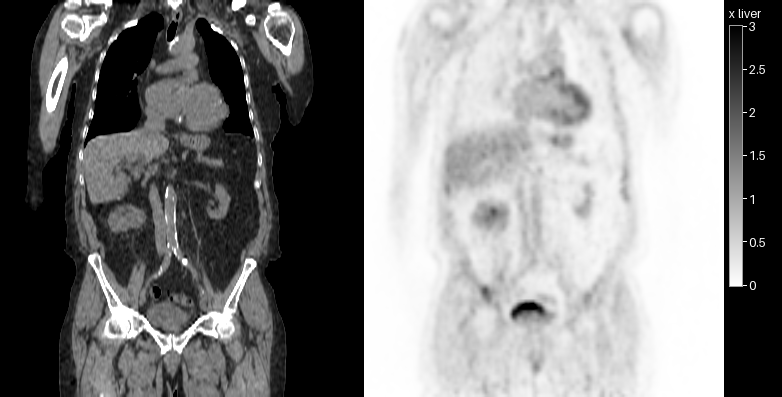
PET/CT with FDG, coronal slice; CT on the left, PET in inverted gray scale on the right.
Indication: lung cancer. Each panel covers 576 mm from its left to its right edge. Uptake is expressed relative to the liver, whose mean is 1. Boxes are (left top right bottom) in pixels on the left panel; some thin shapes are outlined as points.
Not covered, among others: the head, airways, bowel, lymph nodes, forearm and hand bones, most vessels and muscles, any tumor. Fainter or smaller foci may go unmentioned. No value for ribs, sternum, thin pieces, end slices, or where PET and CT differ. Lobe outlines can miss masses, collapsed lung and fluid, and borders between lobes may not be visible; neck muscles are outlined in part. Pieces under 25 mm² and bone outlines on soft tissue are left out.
The plane lies in the middle of the trunk.
Urinary bladder (147 303 186 327): peak above 3 times the liver's mean, the top of the scale. Left kidney, (206 184 230 218), mean uptake 0.8 times the liver's. The right kidney is at (108 203 145 230), mean uptake 1.1 times the liver's. Liver, (83 128 168 205), here 1.0 times the whole liver's mean. The left lower lobe is at (243 131 252 137) and (231 128 238 130). The right lower lobe is at outline 132,109 139,109 139,115 134,127 131,127 130,130 112,130 111,133 98,133 97,137 89,137 87,143 85,143 89,128 97,128 98,125 101,125 106,119 111,119 116,113 131,113, mean uptake 0.4 times the liver's. The right middle lobe is at (90 78 138 127), mean uptake 0.3 times the liver's. Left upper lobe (196 19 251 130): mean uptake 0.2 times the liver's. Right upper lobe (99 13 162 80): mean uptake 0.3 times the liver's. Pancreas (201 156 224 168) and (149 169 153 174): mean uptake 0.5 times the liver's. The stomach is at (179 134 210 152), mean uptake 1.1 times the liver's. Myocardium outline 198,81 208,81 209,84 213,84 213,87 217,88 221,94 221,99 224,100 227,106 227,115 223,121 220,122 218,127 211,127 210,130 194,130 193,127 188,127 184,121 184,116 186,116 192,122 210,122 211,119 215,119 219,115 220,106 217,100 210,90 198,90 195,87: mean uptake 1.0 times the liver's. The left atrium is at (147 78 191 115), mean uptake 0.8 times the liver's. The right atrium is at (146 109 158 118). The left ventricle is at (184 88 219 121), mean uptake 1.1 times the liver's. Aorta (165 184 177 243) and (172 34 194 52): mean uptake 0.8 times the liver's. Left iliac artery: outline 176,244 182,253 183,258 186,259 188,265 196,272 196,277 193,277 192,272 186,265 182,265 182,263 179,262 179,259 173,252 173,247 175,247 and (200 291 205 299). The right iliac artery is at outline 168,247 172,247 172,252 167,268 165,268 161,274 158,274 157,277 152,277 152,275 156,275 159,271 160,266 162,265 162,259 165,255 165,250 167,250 and (140 288 145 296). Left iliac or femoral vein: (199 297 205 312). Right iliac vein at (139 297 145 305). Inferior vena cava (149 181 165 249) and (142 119 164 137): mean uptake 0.8 times the liver's. The portal and splenic vein is at (127 153 137 162). Pulmonary artery (157 53 197 74): mean uptake 0.8 times the liver's. Left gluteus medius, (251 275 266 318), mean uptake 0.6 times the liver's. Right gluteus medius, (75 275 93 321), mean uptake 0.5 times the liver's. The left gluteus minimus is at (240 278 254 321), mean uptake 0.5 times the liver's. Right gluteus minimus (92 272 103 315): mean uptake 0.6 times the liver's. The left iliopsoas is at outline 238,269 241,269 238,283 235,284 224,305 218,309 218,312 210,312 210,309 207,308 204,281 207,281 208,287 214,294 219,294 220,291 224,291 228,287 229,281 232,280 and (229 331 242 358), mean uptake 0.8 times the liver's. Right iliopsoas (104 269 142 308) and (106 344 115 358): mean uptake 1.1 times the liver's. The left hip bone is at outline 209,313 221,313 215,328 216,333 203,333 202,330 196,330 188,338 180,352 176,352 173,349 173,334 175,338 178,338 179,334 188,331 198,319 201,319 202,316 208,316, mean uptake 0.7 times the liver's. Left ilium and acetabulum outline 246,259 254,259 254,268 251,269 244,281 235,312 232,315 223,315 226,303 243,274: mean uptake 0.6 times the liver's. Right ilium, acetabulum and pubic bone, outline 92,253 98,253 101,271 121,305 126,306 127,309 134,309 134,312 138,316 143,316 154,331 165,334 165,337 169,338 170,349 167,349 166,352 161,352 160,344 157,343 152,333 149,333 148,330 130,333 130,325 123,318 112,315 97,272 89,262 89,256, mean uptake 0.6 times the liver's. The left clavicle is at (232 0 244 8). Right clavicle: (85 0 110 5). Left femur: (217 319 233 337). Right femur (103 316 129 340) and (100 394 103 396): mean uptake 0.3 times the liver's. Left humerus, (264 13 294 55), mean uptake 0.3 times the liver's. Right humerus, (46 56 66 112) and (62 13 83 40), mean uptake 0.4 times the liver's. The left scapula is at (247 16 262 24) and (266 3 280 15). Right scapula, outline 70,0 81,0 82,12 86,16 101,16 104,13 104,24 97,24 85,40 80,40 84,30 83,19 76,12 69,12 69,9 66,8 65,3 69,3, mean uptake 0.6 times the liver's. Vertebra: (168 0 180 8). Right ribs at (125 19 136 27) and (108 38 115 43) and (100 53 104 62) and (95 72 98 80) and (92 91 95 99) and (89 109 92 118) and (83 128 87 137) and (79 150 82 158) and (80 175 82 183). Left ribs: (211 25 221 33) and (231 41 237 49) and (240 56 244 68) and (244 75 247 87) and (246 94 249 102) and (249 109 252 121) and (253 128 258 140) and (258 156 261 165) and (256 181 259 187).
Increased uptake in or close to the urinary bladder lies at (148 303 179 318); peak above 3 times the liver's mean, the top of the scale.
A focus of increased uptake lies in the chest, left of the midline, next to the pulmonary artery, at (187 69 197 77); peak uptake 1.7 times the liver's mean.